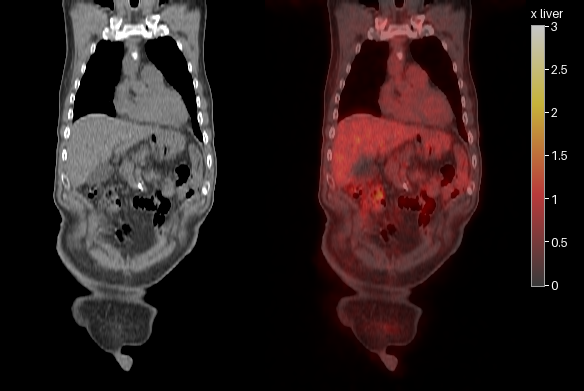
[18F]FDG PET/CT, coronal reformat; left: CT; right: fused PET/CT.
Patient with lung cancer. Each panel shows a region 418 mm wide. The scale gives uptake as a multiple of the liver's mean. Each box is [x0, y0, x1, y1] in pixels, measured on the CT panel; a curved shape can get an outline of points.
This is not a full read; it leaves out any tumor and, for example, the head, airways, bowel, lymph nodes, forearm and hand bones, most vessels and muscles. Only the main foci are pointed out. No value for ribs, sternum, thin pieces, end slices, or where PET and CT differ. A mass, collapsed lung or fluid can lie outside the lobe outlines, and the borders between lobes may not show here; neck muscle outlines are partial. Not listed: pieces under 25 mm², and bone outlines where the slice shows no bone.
The plane lies in the front part of the trunk.
Gallbladder [87, 163, 113, 184]: mean uptake 0.5 times the liver's. Liver, [67, 113, 160, 187], here 1.0 times the whole liver's mean. Left lower lobe at [194, 131, 202, 140]. Right middle lobe [73, 84, 115, 118]: mean uptake 0.2 times the liver's. Left upper lobe, outline 157,38 172,38 185,59 187,71 193,81 195,115 199,130 194,130 191,113 188,112 188,106 180,91 174,87 170,80 167,80 161,69 147,55 147,50 145,49 147,41 156,41, mean uptake 0.2 times the liver's. Right upper lobe [81, 41, 122, 83]: mean uptake 0.2 times the liver's. Pancreas outline 141,147 149,147 149,155 145,155 144,159 137,159 136,162 130,162 129,174 127,177 122,177 120,166 126,160 132,160 134,153 138,153: mean uptake 0.7 times the liver's. Stomach, [155, 131, 184, 152], mean uptake 0.9 times the liver's. Myocardium, [149, 88, 188, 124], mean uptake 0.5 times the liver's. The right atrium is at [112, 81, 133, 118], mean uptake 0.6 times the liver's. Left ventricle, [159, 94, 183, 121], mean uptake 0.7 times the liver's. Right ventricle, [131, 100, 155, 124], mean uptake 0.7 times the liver's. Aorta, [122, 47, 144, 93], mean uptake 0.7 times the liver's. Portal and splenic vein at [130, 163, 132, 168] and [139, 160, 144, 162]. Junction of the right ventricular outflow tract and the main pulmonary artery [141, 66, 164, 99]: mean uptake 0.7 times the liver's. Left clavicle: [145, 16, 158, 30]. The right clavicle is at [111, 19, 121, 30]. The sternum is at [116, 25, 150, 40]. The right ribs are at [103, 31, 105, 37] and [91, 44, 94, 52] and [81, 66, 85, 71] and [75, 81, 79, 90] and [70, 94, 74, 102] and [68, 109, 72, 118] and [65, 128, 69, 137] and [63, 150, 66, 159] and [62, 175, 68, 184]. Left ribs: [163, 25, 168, 33] and [177, 44, 181, 49] and [188, 63, 190, 71] and [194, 81, 197, 87] and [196, 97, 199, 105] and [198, 113, 201, 124] and [203, 131, 207, 143] and [207, 156, 210, 168] and [203, 181, 209, 193].